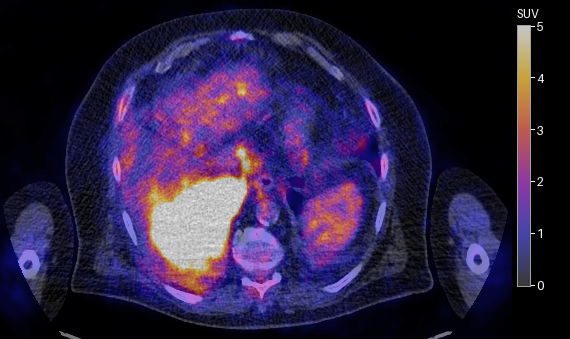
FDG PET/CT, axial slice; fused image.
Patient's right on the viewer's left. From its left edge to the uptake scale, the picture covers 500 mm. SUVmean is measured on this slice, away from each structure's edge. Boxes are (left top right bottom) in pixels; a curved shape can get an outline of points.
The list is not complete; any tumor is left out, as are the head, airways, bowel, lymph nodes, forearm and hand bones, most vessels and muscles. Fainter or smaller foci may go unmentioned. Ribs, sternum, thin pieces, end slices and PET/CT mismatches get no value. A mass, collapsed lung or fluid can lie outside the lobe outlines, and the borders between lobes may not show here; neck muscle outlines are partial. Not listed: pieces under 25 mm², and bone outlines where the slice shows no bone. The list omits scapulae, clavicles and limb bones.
Lower chest and upper abdomen.
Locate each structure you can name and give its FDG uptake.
Liver (160 67 259 164): SUVmean about 2.5. The left lower lobe is at (288 179 302 213) and (375 165 379 172). Left upper lobe: (358 139 379 166). Spleen (301 184 359 249): SUVmean about 2.5. Myocardium, (277 97 320 150), SUVmean about 1.4. Right ventricle: (264 84 300 112). Aorta, (255 199 279 224), SUVmean about 1.8. Inferior vena cava (215 144 243 169): SUVmean about 1.8. Left deep back muscles, (268 285 317 307), SUVmean about 0.7. The right deep back muscles are at (208 288 256 312), SUVmean about 1.0. The sternum is at (234 32 249 37). Vertebrae (parts of two levels) at (242 229 277 245) and (235 256 280 271) and (242 276 280 297). The right ribs are at (118 87 133 121) and (114 157 119 181) and (123 211 137 244) and (166 287 202 303). The left ribs are at (337 70 344 79) and (366 99 379 127) and (381 154 387 180) and (375 204 384 233) and (323 265 360 292).
Increased uptake in the lower chest or upper abdomen, right of the midline covers (150 177 246 272) (peak over SUV 5, where the scale ends). There is a focus of increased uptake in the lower chest or upper abdomen, near the midline, next to the inferior vena cava (peak over SUV 5, where the scale ends), at (237 148 249 171).